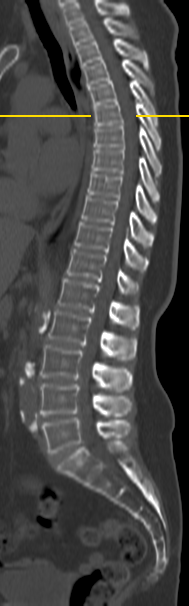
Sagittal CT along the spine; the yellow line, broken over the vertebra, marks the level of the next picture.
The line crosses the T6 vertebral body.
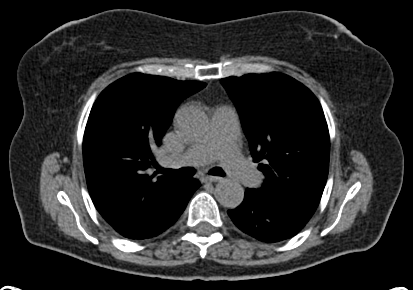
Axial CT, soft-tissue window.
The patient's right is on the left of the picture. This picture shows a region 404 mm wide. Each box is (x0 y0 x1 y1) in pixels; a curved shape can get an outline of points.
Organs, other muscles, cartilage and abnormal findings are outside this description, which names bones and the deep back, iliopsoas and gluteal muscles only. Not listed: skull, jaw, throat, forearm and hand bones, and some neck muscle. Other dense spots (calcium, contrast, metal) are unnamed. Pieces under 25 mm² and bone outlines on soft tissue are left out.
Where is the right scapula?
At (57 191 97 242).
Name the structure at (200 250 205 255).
Part of T5.
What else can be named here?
Left 5th rib: (320 179 331 211)
Left 4th rib: (322 99 335 138)
Right 6th rib: (114 240 142 251)
Right deep back muscles: (159 243 198 260)
Left scapula: (322 183 360 234)
Right 5th rib: (83 190 97 223)
Sternum: (194 63 224 78)
Left deep back muscles: (209 243 247 260)
Right 4th rib: (77 95 94 145)
T6 vertebra: (188 193 221 226) and (172 233 222 249)
Left 6th rib: (277 230 308 249)